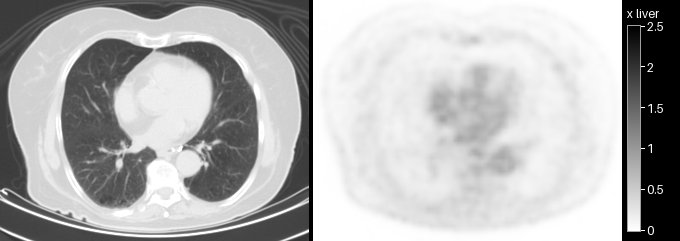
18F-FDG PET/CT, axial view (lung window); CT on the left, PET in inverted gray scale on the right.
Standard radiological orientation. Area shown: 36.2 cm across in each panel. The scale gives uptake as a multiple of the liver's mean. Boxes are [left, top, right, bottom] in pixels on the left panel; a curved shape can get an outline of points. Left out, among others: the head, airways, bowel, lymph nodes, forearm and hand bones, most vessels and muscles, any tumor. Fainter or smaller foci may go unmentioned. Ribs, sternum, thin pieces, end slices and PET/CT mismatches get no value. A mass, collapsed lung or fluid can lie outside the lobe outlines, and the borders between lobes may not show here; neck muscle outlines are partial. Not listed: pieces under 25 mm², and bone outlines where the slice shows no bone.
The slice passes through the chest.
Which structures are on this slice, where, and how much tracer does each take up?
Outlined structures:
Left lower lobe: [183, 93, 257, 202]; mean uptake 0.2 times the liver's
Right lower lobe: [65, 128, 156, 208]; mean uptake 0.2 times the liver's
Right middle lobe: [61, 39, 151, 145]; mean uptake 0.2 times the liver's
Left upper lobe: outline 188,41 202,41 219,46 238,64 252,90 205,124 203,122 210,111 214,93 210,73 180,54 157,51 164,46; mean uptake 0.1 times the liver's
Myocardium: outline 191,69 203,71 211,88 209,109 204,119 194,127 188,127 185,123 197,114 201,106 203,92 200,82 191,78 177,100 174,101 166,95 182,74
Left atrium: [137, 112, 184, 148]; mean uptake 0.7 times the liver's
Right atrium: [112, 80, 137, 122]; mean uptake 0.7 times the liver's
Left ventricle: [162, 79, 202, 122]
Right ventricle: [148, 62, 184, 91]; mean uptake 0.6 times the liver's
Aorta: [137, 87, 163, 112] and [176, 150, 200, 175]; mean uptake 0.7 times the liver's
Left deep back muscles: [170, 203, 205, 216]; mean uptake 0.3 times the liver's
Right deep back muscles: [136, 205, 161, 218]
Sternum: [141, 35, 166, 46]
Vertebrae (parts of two levels): outline 162,161 171,165 176,171 175,190 178,196 171,196 175,191 170,184 173,182 173,178 167,170 159,167 152,172 149,167 153,162 and [152, 181, 164, 188] and [140, 197, 179, 210]
Right ribs: [61, 53, 78, 81] and [56, 117, 61, 142] and [66, 170, 82, 198] and [148, 185, 152, 195] and [115, 210, 133, 216]
Left ribs: [236, 57, 247, 73] and [254, 85, 259, 100] and [259, 122, 262, 143] and [220, 177, 253, 206] and [179, 184, 186, 197]